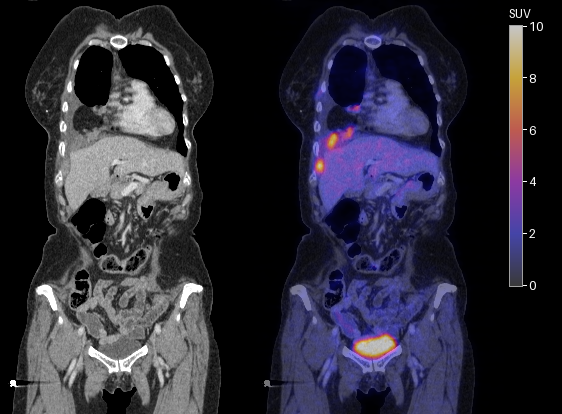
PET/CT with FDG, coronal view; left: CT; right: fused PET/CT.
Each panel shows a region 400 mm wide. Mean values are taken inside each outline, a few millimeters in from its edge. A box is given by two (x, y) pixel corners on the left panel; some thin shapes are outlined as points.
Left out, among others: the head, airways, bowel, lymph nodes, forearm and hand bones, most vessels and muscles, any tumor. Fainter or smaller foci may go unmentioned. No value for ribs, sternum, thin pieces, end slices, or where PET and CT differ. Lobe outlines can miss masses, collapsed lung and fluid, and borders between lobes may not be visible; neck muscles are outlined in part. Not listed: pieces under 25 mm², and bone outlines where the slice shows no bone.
The plane lies in the front part of the trunk.
[{"structure": "urinary bladder", "location": "(99, 335)-(140, 358)", "uptake": "peak above SUV 10, the top of the scale"}, {"structure": "gallbladder", "location": "(91, 189)-(97, 196)"}, {"structure": "liver", "location": "(65, 136)-(183, 210)", "uptake": "SUVmean 2.5"}, {"structure": "left upper lobe", "location": "outline (137, 44) (150, 47) (158, 52) (172, 75) (182, 101) (180, 115) (182, 123) (181, 135) (186, 147) (184, 154) (177, 150) (177, 136) (180, 129) (173, 112) (159, 100) (159, 97) (155, 95) (146, 81) (131, 76) (124, 68) (119, 52) (128, 45)", "uptake": "SUVmean 0.4, well below the liver"}, {"structure": "right upper lobe", "location": "(75, 46)-(111, 105)", "uptake": "SUVmean 0.6, well below the liver"}, {"structure": "pancreas", "location": "(110, 179)-(130, 198) and (132, 183)-(144, 194)", "uptake": "SUVmean 1.6, below the liver"}, {"structure": "stomach", "location": "(138, 170)-(183, 209)", "uptake": "SUVmean 1.4, below the liver"}, {"structure": "myocardium", "location": "(150, 107)-(174, 133)"}, {"structure": "right atrium", "location": "(108, 95)-(115, 105)"}, {"structure": "left ventricle", "location": "(159, 116)-(170, 130)"}, {"structure": "right ventricle", "location": "(116, 84)-(159, 136)", "uptake": "SUVmean 1.5, below the liver"}, {"structure": "left external iliac or femoral artery", "location": "(155, 324)-(160, 334)"}, {"structure": "right external iliac or femoral artery", "location": "(77, 326)-(83, 334)"}, {"structure": "right femoral artery", "location": "(72, 359)-(74, 362)"}, {"structure": "left external iliac or femoral vein", "location": "(150, 332)-(156, 353)"}, {"structure": "right external iliac or femoral vein", "location": "(79, 333)-(85, 349)"}, {"structure": "portal and splenic vein", "location": "(123, 182)-(137, 194) and (110, 159)-(121, 164)"}, {"structure": "pulmonary artery", "location": "(132, 80)-(142, 85)"}, {"structure": "left gluteus medius", "location": "(194, 318)-(200, 329)"}, {"structure": "left gluteus minimus", "location": "(187, 297)-(194, 308)"}, {"structure": "right gluteus minimus", "location": "(43, 300)-(48, 321)"}, {"structure": "left iliopsoas", "location": "(159, 298)-(181, 366)", "uptake": "SUVmean 1.1"}, {"structure": "right iliopsoas", "location": "(52, 307)-(76, 368)", "uptake": "SUVmean 1.0"}, {"structure": "left pubic bone", "location": "(119, 345)-(146, 371)", "uptake": "SUVmean 1.9"}, {"structure": "left ilium", "location": "(180, 283)-(201, 307)", "uptake": "SUVmean 0.9"}, {"structure": "right pubic bone", "location": "outline (90, 347) (116, 360) (117, 370) (110, 372) (104, 362) (89, 353)", "uptake": "SUVmean 1.7"}, {"structure": "right ilium", "location": "(37, 284)-(56, 309)", "uptake": "SUVmean 0.9"}, {"structure": "sternum", "location": "(110, 35)-(126, 48)"}, {"structure": "right ribs", "location": "(74, 60)-(78, 68) and (67, 82)-(70, 91) and (63, 102)-(66, 111) and (60, 122)-(65, 130) and (59, 142)-(64, 154) and (55, 172)-(61, 181)"}, {"structure": "left ribs", "location": "(163, 56)-(168, 64) and (173, 75)-(178, 83) and (181, 95)-(184, 100) and (183, 114)-(186, 125) and (185, 139)-(189, 148) and (184, 172)-(189, 183)"}]
There is a focus of increased uptake in the lower chest or upper abdomen, right of the midline (peak SUV 6.2 in this picture), at (88, 127)-(98, 138). Focal uptake in the chest, right of the midline, next to the right upper lobe, at (97, 104)-(103, 110): peak SUV 5.1 in this picture.
There is increased uptake at (71, 132)-(86, 150) and (60, 157)-(70, 173) (highest among them: peak SUV 9.4 in this picture).